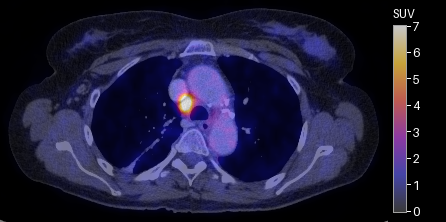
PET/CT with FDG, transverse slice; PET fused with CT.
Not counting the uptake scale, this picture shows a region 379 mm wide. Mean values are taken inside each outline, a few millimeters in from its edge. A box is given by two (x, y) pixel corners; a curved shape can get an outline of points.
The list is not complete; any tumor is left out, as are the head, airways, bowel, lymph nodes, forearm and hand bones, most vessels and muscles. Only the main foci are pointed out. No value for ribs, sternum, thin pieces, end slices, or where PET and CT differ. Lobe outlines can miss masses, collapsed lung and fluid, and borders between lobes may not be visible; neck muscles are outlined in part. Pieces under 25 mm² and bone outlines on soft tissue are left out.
The slice passes through the chest.
Left upper lobe (219, 56)-(300, 180): SUVmean 0.5. Right upper lobe, (92, 58)-(181, 172), SUVmean 0.6. Aorta (189, 65)-(226, 106) and (209, 116)-(237, 154): SUVmean 1.6. Left deep back muscles (195, 173)-(223, 192): SUVmean 0.7. Right deep back muscles, (159, 172)-(186, 189), SUVmean 0.6. The left scapula is at outline (325, 145) (330, 146) (332, 150) (328, 154) (319, 156) (308, 171) (278, 193) (277, 191) (285, 183) (298, 176) (310, 165) (317, 149). The right scapula is at (56, 141)-(119, 194). Sternum: (183, 40)-(214, 55). Vertebrae (parts of two levels), (176, 129)-(208, 155) and (175, 159)-(184, 165) and (172, 161)-(206, 185) and (196, 162)-(204, 166), SUVmean 1.4. Right ribs at (118, 59)-(137, 75) and (90, 90)-(98, 108) and (85, 125)-(92, 144) and outline (173, 148) (175, 150) (174, 157) (157, 177) (139, 178) (142, 173) (148, 172) (163, 161) and (98, 159)-(112, 175). The left ribs are at (249, 55)-(258, 61) and (289, 76)-(300, 94) and (298, 124)-(306, 151) and (207, 154)-(237, 184) and (265, 175)-(283, 188).
There is a focus of increased uptake in the chest, near the midline, next to the right upper lobe and the aorta (peak above SUV 7, the top of the scale), at (177, 90)-(196, 115).